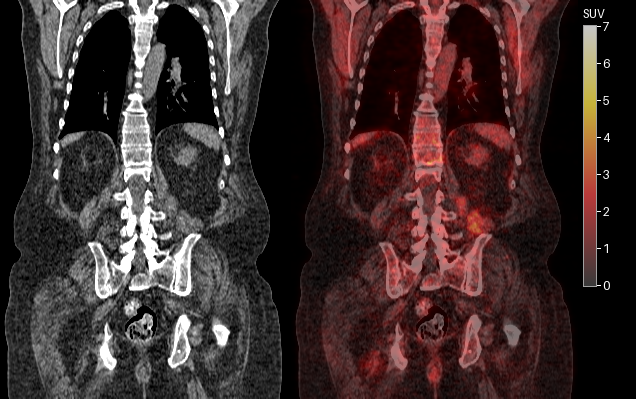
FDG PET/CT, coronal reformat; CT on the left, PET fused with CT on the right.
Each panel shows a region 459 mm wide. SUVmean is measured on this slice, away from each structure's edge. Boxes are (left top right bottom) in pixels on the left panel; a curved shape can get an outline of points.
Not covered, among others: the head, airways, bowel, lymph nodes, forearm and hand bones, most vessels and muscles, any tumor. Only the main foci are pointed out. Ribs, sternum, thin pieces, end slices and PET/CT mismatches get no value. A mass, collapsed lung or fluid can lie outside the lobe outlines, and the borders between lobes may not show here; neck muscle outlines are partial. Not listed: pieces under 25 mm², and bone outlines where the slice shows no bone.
The plane lies in the back part of the trunk.
Left kidney at (176 146 196 166). Liver at (61 131 82 145). Left lower lobe, (155 51 217 134), SUVmean 0.5. Right lower lobe, (60 56 128 139), SUVmean 0.5. Left upper lobe, (157 6 207 63), SUVmean 0.4. Right upper lobe, (79 11 129 61), SUVmean 0.5. Spleen, (183 124 219 149), SUVmean 1.8. Aorta, (143 43 165 100), SUVmean 1.6. The pulmonary artery is at (173 62 180 76). Right deep back muscles, (103 234 120 246), SUVmean 1.1. Left gluteus maximus (221 375 234 396): SUVmean 0.6. Right gluteus maximus (34 279 73 398): SUVmean 0.6. Left gluteus medius (194 240 242 317): SUVmean 0.6. The right gluteus medius is at (68 245 93 299), SUVmean 0.7. The left psoas is at (155 174 168 198). The right psoas is at (112 178 117 188). Left ilium, (173 232 199 295), SUVmean 1.2. The left hip bone is at (168 315 189 368), SUVmean 1.2. The right ilium is at (88 242 109 297), SUVmean 1.5. The right hip bone is at (99 324 115 370), SUVmean 1.1. Sacrum, (129 255 175 291) and (108 260 130 293), SUVmean 1.4. Left femur at (213 324 228 346). The left humerus is at (236 0 244 3). The left scapula is at outline 213,0 235,0 237,2 234,16 231,17 228,24 231,41 228,60 228,93 225,93 228,72 225,19 221,7, SUVmean 1.0. Right scapula outline 52,0 63,0 66,4 73,0 75,2 64,11 61,19 57,56 61,76 58,76 57,70 57,34 60,11: SUVmean 1.5. Vertebrae (parts of 17 levels), (128 0 132 1) and (129 0 156 18) and (135 19 151 33) and (134 34 151 50) and (133 49 148 63) and (136 64 142 66) and (136 73 140 74) and (136 75 140 76) and (132 94 139 96) and (126 97 144 111) and (122 112 148 126) and (121 129 150 145) and (122 148 151 166) and (124 167 150 181) and (114 187 131 205) and (145 189 151 201) and (121 206 127 218) and (140 206 164 233) and (128 208 130 213) and (126 215 135 235) and (140 223 156 250) and (120 227 125 235) and (159 232 170 239) and (124 234 135 252) and (144 242 168 258) and (119 245 123 252) and (126 251 134 261), SUVmean 1.9. Right ribs: (97 2 122 12) and (129 15 133 23) and (83 22 90 31) and (76 36 81 46) and (73 52 76 61) and (68 69 72 78) and (66 82 70 93) and (63 101 67 108) and (59 118 62 128) and (53 142 57 153) and (53 169 57 179). The left ribs are at (157 2 167 8) and (189 9 198 16) and (154 15 156 21) and (204 26 208 33) and (208 39 212 50) and (210 56 213 65) and (211 73 215 81) and (211 90 215 98) and (214 107 217 115) and (219 127 223 138) and (225 155 229 164) and (219 180 223 188).